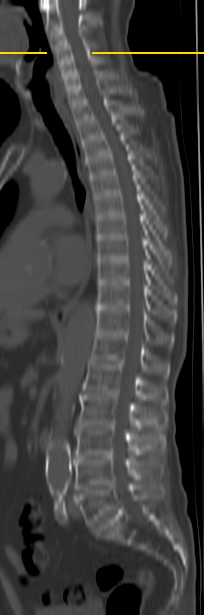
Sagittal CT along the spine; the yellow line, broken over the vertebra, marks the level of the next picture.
The slice is at C4.
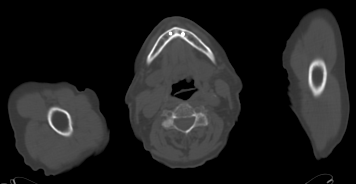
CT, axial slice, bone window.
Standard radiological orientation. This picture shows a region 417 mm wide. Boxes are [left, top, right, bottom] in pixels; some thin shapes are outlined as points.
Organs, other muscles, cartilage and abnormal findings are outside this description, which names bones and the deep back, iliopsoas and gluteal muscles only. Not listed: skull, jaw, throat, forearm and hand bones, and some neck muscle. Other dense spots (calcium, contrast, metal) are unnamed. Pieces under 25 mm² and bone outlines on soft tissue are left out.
C4 vertebra at [162, 104, 207, 133]. The left humerus is at [308, 57, 326, 96]. Right humerus at [47, 106, 72, 137].